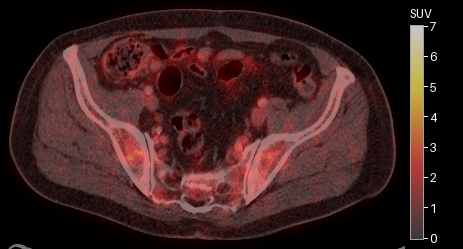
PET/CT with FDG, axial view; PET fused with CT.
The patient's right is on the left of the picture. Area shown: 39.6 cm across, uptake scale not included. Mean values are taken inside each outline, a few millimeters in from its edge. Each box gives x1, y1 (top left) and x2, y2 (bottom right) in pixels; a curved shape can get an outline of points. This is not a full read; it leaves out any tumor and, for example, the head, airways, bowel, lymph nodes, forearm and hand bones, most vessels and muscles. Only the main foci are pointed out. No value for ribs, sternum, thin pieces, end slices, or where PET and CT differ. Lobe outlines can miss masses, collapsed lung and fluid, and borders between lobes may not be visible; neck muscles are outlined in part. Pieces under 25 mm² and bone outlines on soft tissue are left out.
Pelvis.
| Structure | Location | Uptake |
|---|---|---|
| left iliac artery | x1=258 y1=97 x2=267 y2=105 | - |
| right iliac artery | x1=144 y1=86 x2=153 y2=93 | - |
| left iliac vein | x1=251 y1=108 x2=265 y2=125 | - |
| right iliac vein | x1=146 y1=94 x2=157 y2=110 | - |
| left deep back muscles | x1=212 y1=211 x2=225 y2=219 | - |
| right deep back muscles | x1=164 y1=205 x2=183 y2=215 | - |
| left gluteus maximus | outline 349,169 354,172 354,179 342,192 288,205 253,221 241,218 244,211 283,186 | SUVmean 0.6 |
| right gluteus maximus | outline 37,145 45,146 64,159 90,166 134,189 154,206 156,213 138,212 114,199 55,181 38,165 35,158 | SUVmean 0.7 |
| left gluteus medius | outline 355,92 365,100 364,144 359,155 345,164 280,179 281,172 301,152 324,142 338,130 | SUVmean 0.8 |
| right gluteus medius | outline 51,74 57,77 63,107 71,121 113,154 119,168 66,155 41,141 38,131 41,94 44,82 | SUVmean 0.7 |
| left gluteus minimus | outline 346,96 344,116 336,130 324,141 301,147 303,142 316,136 334,119 341,100 | - |
| right gluteus minimus | outline 61,66 68,69 77,104 102,129 105,142 71,115 61,91 | SUVmean 0.8 |
| left iliopsoas | x1=263 y1=76 x2=334 y2=133 | SUVmean 0.8 |
| right iliopsoas | x1=86 y1=69 x2=143 y2=122 | SUVmean 0.8 |
| left ilium | outline 338,66 348,69 353,74 353,81 340,94 333,119 316,135 295,145 268,184 246,202 249,171 260,143 272,134 299,131 313,123 331,99 | SUVmean 1.6 |
| right ilium | outline 69,46 76,46 76,56 91,98 114,119 134,126 142,134 150,162 145,190 137,187 121,164 111,136 81,108 74,76 63,56 64,49 | SUVmean 1.6 |
| sacrum | x1=148 y1=140 x2=256 y2=212 | SUVmean 1.5 |